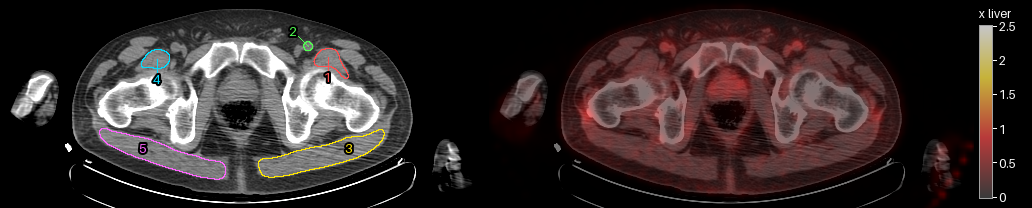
PET/CT with FDG, axial view; left: CT; right: fused PET/CT.
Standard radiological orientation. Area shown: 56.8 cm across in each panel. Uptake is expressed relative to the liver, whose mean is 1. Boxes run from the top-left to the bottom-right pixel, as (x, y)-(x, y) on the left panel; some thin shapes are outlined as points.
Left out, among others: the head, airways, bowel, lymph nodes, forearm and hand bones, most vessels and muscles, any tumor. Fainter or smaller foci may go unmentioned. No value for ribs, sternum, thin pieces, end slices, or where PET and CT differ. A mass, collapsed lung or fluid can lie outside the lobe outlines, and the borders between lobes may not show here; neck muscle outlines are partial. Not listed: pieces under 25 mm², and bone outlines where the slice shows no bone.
The slice passes through the pelvis.
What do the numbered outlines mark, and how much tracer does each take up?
1: left iliopsoas, mean uptake 0.3 times the liver's
2: left femoral artery
3: left gluteus maximus, mean uptake 0.2 times the liver's
4: right iliopsoas, mean uptake 0.3 times the liver's
5: right gluteus maximus, mean uptake 0.3 times the liver's
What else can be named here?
Right femoral artery: (171, 43)-(179, 51)
Left femoral vein: (294, 46)-(302, 55)
Right femoral vein: (180, 46)-(185, 53)
Left ischium: (282, 78)-(317, 143); mean uptake 0.2 times the liver's
Left pubic bone: (241, 43)-(284, 78); mean uptake 0.3 times the liver's
Right ischium: (166, 88)-(197, 144); mean uptake 0.2 times the liver's
Right pubic bone: (194, 43)-(237, 77); mean uptake 0.3 times the liver's
Left femur: (299, 69)-(378, 131); mean uptake 0.1 times the liver's
Right femur: (98, 74)-(176, 127) and (172, 80)-(176, 90); mean uptake 0.2 times the liver's